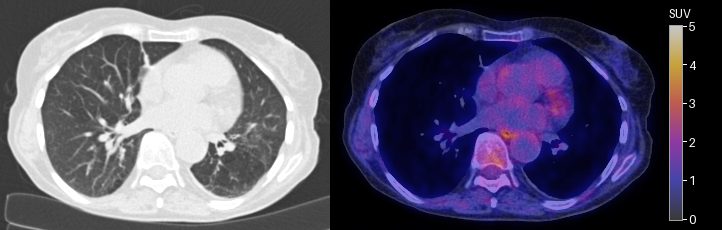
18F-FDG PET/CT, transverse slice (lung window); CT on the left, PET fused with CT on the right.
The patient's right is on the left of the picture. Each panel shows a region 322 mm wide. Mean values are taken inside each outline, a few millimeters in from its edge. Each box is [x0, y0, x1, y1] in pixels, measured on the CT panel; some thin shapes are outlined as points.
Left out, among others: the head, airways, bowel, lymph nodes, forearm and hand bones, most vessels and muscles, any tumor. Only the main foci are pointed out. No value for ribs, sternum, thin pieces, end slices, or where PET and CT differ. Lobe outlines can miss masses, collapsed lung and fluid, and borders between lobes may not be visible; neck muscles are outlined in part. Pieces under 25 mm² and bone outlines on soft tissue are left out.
The slice passes through the chest.
| Structure | Location | Uptake |
|---|---|---|
| left lower lobe | [190, 133, 270, 197] | SUVmean 0.4 |
| right lower lobe | [40, 83, 147, 197] | SUVmean 0.5 |
| right middle lobe | [50, 38, 149, 114] | SUVmean 0.4 |
| left upper lobe | outline 211,38 223,39 240,49 272,81 283,98 286,106 284,140 270,166 260,149 239,142 225,132 241,114 242,89 230,59 201,43 | SUVmean 0.4 |
| right upper lobe | outline 108,35 127,35 141,44 144,41 167,41 180,46 150,64 149,57 143,52 113,40 102,40 | - |
| left atrium | [148, 98, 212, 131] | SUVmean 1.4 |
| right atrium | [142, 61, 164, 97] | SUVmean 1.5 |
| right ventricle | [194, 53, 232, 85] | SUVmean 1.5 |
| aorta | [164, 64, 200, 95] and [176, 133, 206, 162] | SUVmean 1.5 |
| left deep back muscles | [165, 190, 203, 212] | SUVmean 1.1 |
| right deep back muscles | [121, 189, 155, 209] | SUVmean 1.2 |
| left scapula | [279, 155, 301, 180] | - |
| sternum | [148, 30, 188, 40] | - |
| vertebrae (parts of two levels) | [139, 134, 174, 170] and [140, 177, 174, 191] and [157, 198, 161, 206] | SUVmean 2.1 |
| right ribs | [76, 35, 98, 49] and [47, 67, 58, 80] and [36, 90, 44, 108] and [37, 124, 44, 151] and [53, 173, 89, 203] | - |
| left ribs | [253, 58, 273, 78] and [285, 96, 292, 109] and [285, 123, 292, 143] and [262, 155, 283, 186] and [208, 200, 241, 208] | - |